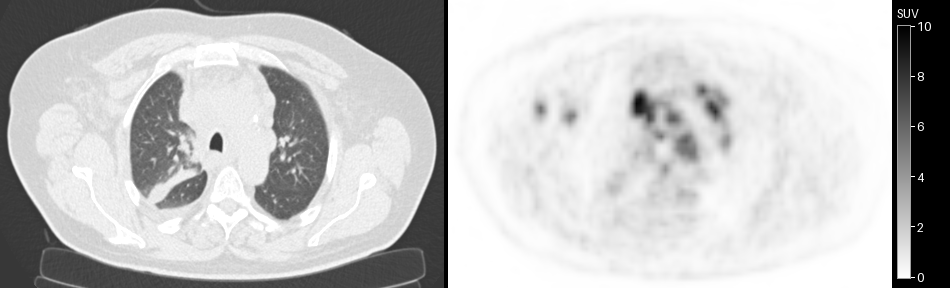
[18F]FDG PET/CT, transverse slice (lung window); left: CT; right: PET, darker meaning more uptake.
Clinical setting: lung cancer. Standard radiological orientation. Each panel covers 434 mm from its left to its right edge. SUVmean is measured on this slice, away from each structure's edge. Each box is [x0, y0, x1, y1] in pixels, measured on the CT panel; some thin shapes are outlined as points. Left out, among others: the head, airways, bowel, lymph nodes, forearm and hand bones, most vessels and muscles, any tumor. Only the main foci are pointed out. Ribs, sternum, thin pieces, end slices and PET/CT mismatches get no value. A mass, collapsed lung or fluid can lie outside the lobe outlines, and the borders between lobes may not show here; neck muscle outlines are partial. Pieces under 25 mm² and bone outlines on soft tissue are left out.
Thoracic level.
The lower lobe of the left lung is at [255, 180, 314, 219], mean SUV 0.3. Lower lobe of the right lung at [155, 193, 180, 208]. Upper lobe of the left lung, [259, 66, 328, 192], mean SUV 0.6. The upper lobe of the right lung is at [130, 72, 206, 205], mean SUV 0.5. Aorta [213, 87, 268, 183]: mean SUV 1.4. The left paraspinal muscles are at [233, 221, 266, 246], mean SUV 0.7. The right paraspinal muscles are at [189, 223, 221, 248], mean SUV 1.0. Left scapula: outline 366,173 374,176 374,184 360,193 357,205 346,216 333,222 321,233 316,244 309,244 314,235 355,204 360,178. The right scapula is at outline 75,166 91,171 91,186 97,203 121,226 139,236 142,246 111,239 117,233 116,227 92,199 87,182 74,174, mean SUV 1.1. Sternum: [194, 43, 237, 67]. The vertebrae (parts of two levels) are at [211, 168, 244, 202] and [210, 206, 219, 211] and [234, 209, 244, 214] and outline 210,211 222,212 228,217 246,212 246,216 230,228 227,236 223,226 215,217 210,216 and [253, 223, 261, 228], mean SUV 1.7. Right ribs: outline 161,60 158,63 160,76 156,77 144,90 132,112 128,125 124,126 125,115 133,100 141,87 152,77 156,64 and [125, 181, 138, 205] and [192, 211, 202, 220] and [159, 218, 181, 233]. Left ribs at [272, 55, 290, 72] and [327, 140, 335, 180] and [244, 198, 278, 230] and [299, 207, 318, 225].
An area of increased uptake lies in the chest, near the midline, next to the aorta and the upper lobe of the right lung, covering [181, 88, 248, 160]; SUV up to 9.6 here. An area of increased uptake lies in the chest, left of the midline, next to the upper lobe of the left lung, covering [246, 82, 283, 149]; SUV up to 8.2 here. There is a focus of increased uptake at the level of the chest, 13 cm right of the midline (SUV up to 5.4 here), at [86, 101, 98, 118]. A focus of increased uptake lies in the chest, right of the midline, next to a right rib, at [115, 109, 127, 124]; SUV up to 4.9 here. A focus of increased uptake lies in the chest, near the midline, next to the spine, at [212, 163, 221, 176]; SUV up to 4.1 here. Focal uptake in the chest, right of the midline, at [198, 141, 205, 158]: SUV up to 3.0 here. Uptake next to a vertebra can come from degenerative change or muscle, though infection, inflammation or a tumor can look alike.